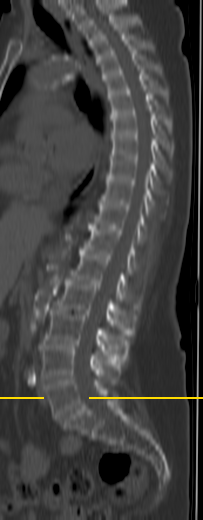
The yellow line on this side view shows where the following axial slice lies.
The line crosses the L5 vertebral body.
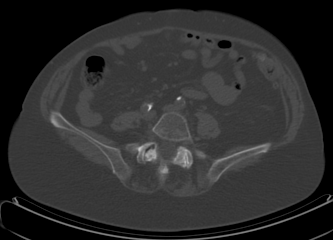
Axial CT, bone window.
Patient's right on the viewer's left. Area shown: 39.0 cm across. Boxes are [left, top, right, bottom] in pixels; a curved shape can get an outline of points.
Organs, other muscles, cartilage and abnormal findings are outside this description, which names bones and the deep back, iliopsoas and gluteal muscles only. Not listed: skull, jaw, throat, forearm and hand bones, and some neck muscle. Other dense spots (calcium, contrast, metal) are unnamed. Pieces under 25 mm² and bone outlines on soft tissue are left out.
| Structure | Location |
|---|---|
| L5 vertebra | [152, 113, 191, 141] and [172, 155, 185, 167] and [144, 152, 155, 161] and [158, 161, 167, 172] |
| left ilium | outline 264,144 269,144 265,152 234,163 215,181 207,176 216,160 |
| right ilium | outline 51,112 59,113 71,125 97,141 118,149 127,170 118,177 107,157 95,145 78,134 55,126 50,120 |
| sacrum | [126, 144, 146, 154] and [197, 152, 204, 157] |
| left deep back muscles | [168, 170, 205, 195] |
| right deep back muscles | [130, 164, 157, 192] |
| right gluteus medius | outline 59,131 84,139 105,157 108,164 102,165 88,157 62,139 58,135 |
| left psoas | [197, 113, 217, 137] |
| right psoas | [112, 112, 140, 131] |
| right iliacus | [86, 131, 111, 143] |